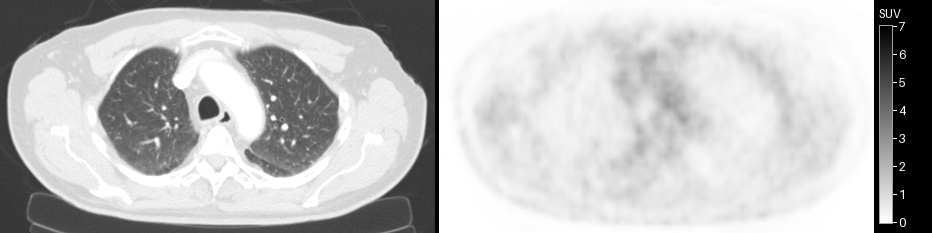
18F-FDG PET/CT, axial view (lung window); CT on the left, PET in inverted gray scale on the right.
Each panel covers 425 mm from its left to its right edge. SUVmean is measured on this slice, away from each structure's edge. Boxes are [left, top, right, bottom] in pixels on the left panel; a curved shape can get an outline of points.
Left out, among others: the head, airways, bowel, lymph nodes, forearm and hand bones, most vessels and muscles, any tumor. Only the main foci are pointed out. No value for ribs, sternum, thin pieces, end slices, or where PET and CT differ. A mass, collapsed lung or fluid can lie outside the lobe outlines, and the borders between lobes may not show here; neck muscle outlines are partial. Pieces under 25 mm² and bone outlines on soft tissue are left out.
Thoracic level.
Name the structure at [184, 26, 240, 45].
Sternum.
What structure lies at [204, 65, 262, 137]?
Aorta, SUVmean about 1.8.
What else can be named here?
Left deep back muscles: [221, 180, 252, 202]; SUVmean about 0.7
Left lower lobe: outline 246,154 255,159 282,166 294,174 272,176 259,165 250,162
Right ribs: [112, 51, 135, 77] and [89, 108, 95, 125] and [92, 134, 106, 154] and outline 197,154 196,164 176,185 144,184 121,168 147,177 160,177 187,167
Right scapula: outline 63,125 68,129 69,149 83,160 107,185 124,191 130,202 126,202 117,195 100,196 92,192 99,187 99,181 95,175 84,162 77,160 68,152 65,138 51,131 53,127
Left scapula: outline 370,133 379,135 381,141 377,144 369,143 364,148 361,162 350,172 328,181 319,191 316,204 304,205 343,165 352,167 358,162 365,137
Left ribs: [295, 51, 316, 70] and [340, 94, 348, 110] and [338, 118, 349, 142] and outline 236,155 250,168 277,179 294,177 323,160 326,162 319,173 294,187 257,186 238,166
Right upper lobe: [98, 46, 199, 174]; SUVmean about 0.5
Left upper lobe: [236, 46, 339, 173]; SUVmean about 0.5
Right deep back muscles: [176, 180, 209, 201]; SUVmean about 1.1
Vertebrae (parts of two levels): [201, 128, 235, 156] and [198, 162, 212, 171] and [223, 163, 237, 171] and [198, 168, 232, 193] and [183, 174, 199, 185] and [235, 174, 252, 187]; SUVmean about 1.2